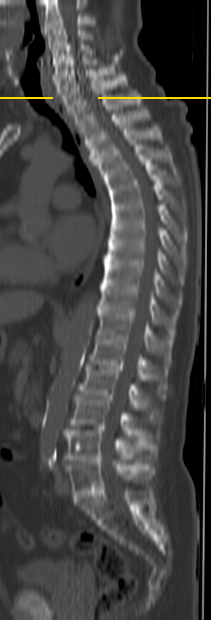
Sagittal CT along the spine; the yellow line, broken over the vertebra, marks the level of the next picture.
The line crosses the C7 vertebral body.
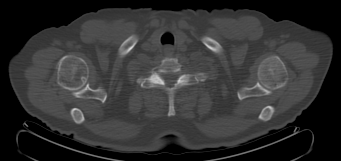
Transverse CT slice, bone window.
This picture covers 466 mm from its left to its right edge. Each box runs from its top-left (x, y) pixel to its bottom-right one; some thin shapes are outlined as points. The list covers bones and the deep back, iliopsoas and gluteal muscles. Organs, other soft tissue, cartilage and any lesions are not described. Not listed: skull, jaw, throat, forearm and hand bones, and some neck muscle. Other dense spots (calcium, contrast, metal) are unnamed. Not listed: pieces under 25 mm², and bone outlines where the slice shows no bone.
| Structure | Location |
|---|---|
| C7 vertebra | (150, 58) to (180, 76) and (173, 81) to (178, 89) and (157, 81) to (163, 85) |
| part of T1 | (178, 74) to (197, 86) and (141, 75) to (163, 87) and (167, 88) to (174, 115) |
| left 1st rib | (196, 73) to (205, 80) |
| right 1st rib | (137, 79) to (142, 82) |
| left clavicle | (203, 37) to (222, 56) |
| right clavicle | (118, 36) to (136, 58) |
| left humerus | (257, 55) to (288, 91) |
| right humerus | (57, 54) to (88, 92) |
| left scapula | (238, 81) to (271, 99) and (259, 105) to (275, 120) |
| right scapula | (72, 83) to (106, 101) and (69, 108) to (83, 122) |
| left deep back muscles | (176, 88) to (195, 112) |
| right deep back muscles | (144, 89) to (164, 111) |